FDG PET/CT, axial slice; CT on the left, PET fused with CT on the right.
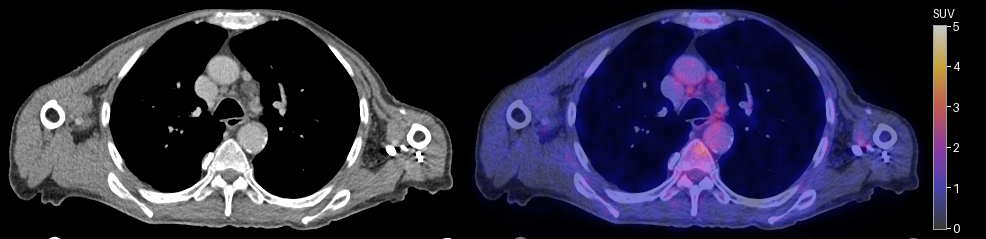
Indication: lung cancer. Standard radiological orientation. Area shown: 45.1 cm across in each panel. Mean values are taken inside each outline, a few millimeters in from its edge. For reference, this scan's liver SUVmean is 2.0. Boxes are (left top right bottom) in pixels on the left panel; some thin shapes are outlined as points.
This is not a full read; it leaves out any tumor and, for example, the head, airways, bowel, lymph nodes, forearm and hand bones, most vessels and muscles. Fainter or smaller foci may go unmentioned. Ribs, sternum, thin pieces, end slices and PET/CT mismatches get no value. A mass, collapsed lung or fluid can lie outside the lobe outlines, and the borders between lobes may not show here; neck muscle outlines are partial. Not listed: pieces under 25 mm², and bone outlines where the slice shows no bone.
The slice passes through the chest.
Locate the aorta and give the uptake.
At (237 122 267 153) and (207 56 239 83); SUVmean 1.6, below the liver.
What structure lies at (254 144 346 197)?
Left lower lobe, SUVmean 0.5, well below the liver.
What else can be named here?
Left scapula: outline 343,189 349,192 348,200 344,205 335,209 327,209 307,222 303,221 304,217 319,213; SUVmean 1.1
Left ribs: (330 47 352 75) and (361 99 367 123) and (347 139 360 166) and outline 249,169 253,180 277,198 301,199 325,188 329,190 309,206 271,203 263,200 249,184 246,177
Left deep back muscles: (233 194 263 217); SUVmean 0.9
Left humerus: (407 123 430 149); SUVmean 0.9
Right lower lobe: outline 222,127 216,146 205,152 199,161 195,183 178,190 159,190 145,181 160,171 183,164; SUVmean 0.6, well below the liver
Right deep back muscles: (191 193 223 215); SUVmean 1.1
Right scapula: outline 111,172 133,197 151,211 150,216 133,200 122,197 111,189 108,183 108,175; SUVmean 1.1
Sternum: (219 13 257 28)
Right humerus: (41 100 64 128); SUVmean 0.7
Vertebrae (parts of two levels): (213 139 249 172) and (213 176 224 184) and (234 177 246 186) and (217 182 244 215) and (196 190 209 200) and (248 191 261 203); SUVmean 2.1
Right upper lobe: (110 24 226 180); SUVmean 0.5, well below the liver
Left upper lobe: (231 20 360 155); SUVmean 0.5, well below the liver
Right ribs: (119 50 141 76) and (102 104 109 126) and (110 144 121 169) and outline 208,170 213,174 209,182 187,200 153,201 143,197 140,192 178,193 203,179